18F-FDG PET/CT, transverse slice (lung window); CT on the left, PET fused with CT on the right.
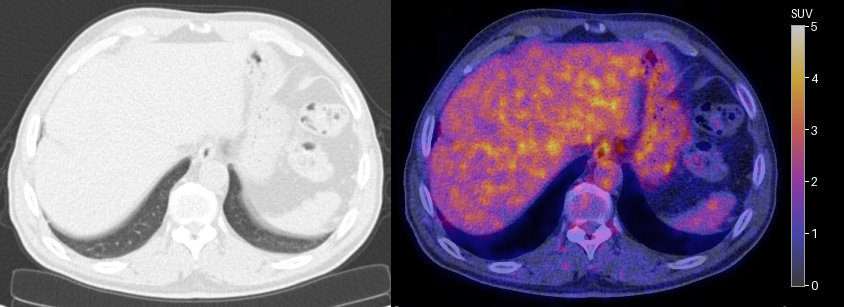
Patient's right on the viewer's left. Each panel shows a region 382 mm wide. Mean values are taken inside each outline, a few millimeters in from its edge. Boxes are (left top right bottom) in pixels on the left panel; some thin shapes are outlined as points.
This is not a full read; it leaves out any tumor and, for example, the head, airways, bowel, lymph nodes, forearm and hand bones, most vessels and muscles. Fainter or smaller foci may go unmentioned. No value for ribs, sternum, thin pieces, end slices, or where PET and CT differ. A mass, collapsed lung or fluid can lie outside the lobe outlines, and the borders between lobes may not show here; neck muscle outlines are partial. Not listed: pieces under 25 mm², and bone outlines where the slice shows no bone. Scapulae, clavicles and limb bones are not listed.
Level of the lung bases and upper abdomen.
[{"structure": "liver", "location": "(36 41 249 233)", "uptake": "mean SUV 2.6"}, {"structure": "lower lobe of the left lung", "location": "outline 234,173 242,194 256,214 276,227 280,234 309,237 332,233 318,247 301,253 273,253 254,247 234,230 223,213 230,175", "uptake": "mean SUV 0.4"}, {"structure": "lower lobe of the right lung", "location": "outline 176,165 180,171 187,170 169,191 161,225 141,247 121,256 94,259 77,253 57,239 65,234 76,239 81,247 105,235 129,217", "uptake": "mean SUV 0.4"}, {"structure": "spleen", "location": "(276 191 341 231)", "uptake": "mean SUV 1.8"}, {"structure": "stomach with its contents", "location": "(236 47 290 182)", "uptake": "mean SUV 2.5"}, {"structure": "aorta", "location": "(199 160 227 188)", "uptake": "mean SUV 2.4"}, {"structure": "IVC", "location": "(170 149 178 159)"}, {"structure": "left paraspinal muscles", "location": "(200 241 259 279)", "uptake": "mean SUV 1.0"}, {"structure": "right paraspinal muscles", "location": "(131 243 190 280)", "uptake": "mean SUV 1.0"}, {"structure": "vertebrae (parts of two levels)", "location": "outline 186,183 198,184 212,192 215,197 215,210 211,208 210,201 198,193 185,193 173,199 174,191 and (199 223 213 234) and (174 226 189 234) and outline 173,234 194,241 205,235 215,234 215,236 202,244 198,256 194,259 190,248 185,243 174,239"}, {"structure": "right ribs", "location": "(26 115 39 154) and (25 183 36 213) and (42 237 67 257) and (93 263 124 273)"}, {"structure": "left ribs", "location": "(342 84 359 116) and (359 154 369 183) and (339 209 356 236) and (274 255 310 268)"}]